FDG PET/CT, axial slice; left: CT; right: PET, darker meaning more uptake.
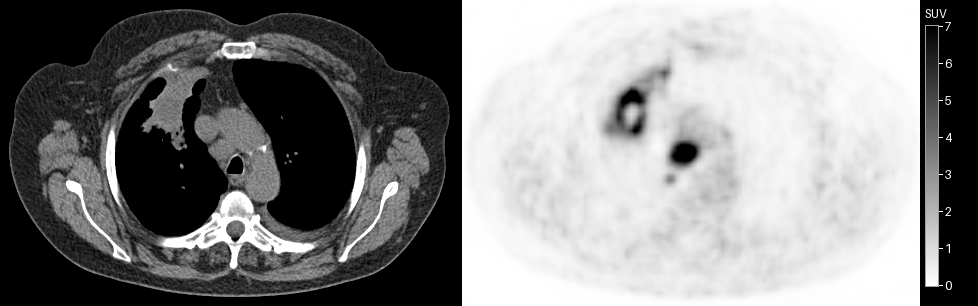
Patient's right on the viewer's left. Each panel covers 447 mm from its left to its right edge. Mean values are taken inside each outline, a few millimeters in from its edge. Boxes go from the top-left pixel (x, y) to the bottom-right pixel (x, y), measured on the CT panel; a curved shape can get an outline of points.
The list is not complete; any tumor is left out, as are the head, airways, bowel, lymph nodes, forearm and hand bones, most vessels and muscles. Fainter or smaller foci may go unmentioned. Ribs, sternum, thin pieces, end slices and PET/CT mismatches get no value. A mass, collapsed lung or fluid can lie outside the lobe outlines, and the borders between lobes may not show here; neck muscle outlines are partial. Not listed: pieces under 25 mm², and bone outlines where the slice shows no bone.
The slice passes through the chest.
| Structure | Location | Uptake |
|---|---|---|
| lower lobe of the left lung | (271, 208) to (328, 227) | - |
| upper lobe of the left lung | (233, 60) to (354, 220) | mean SUV 0.4 |
| upper lobe of the right lung | (116, 79) to (226, 233) | mean SUV 0.6 |
| aorta | (219, 108) to (280, 201) | mean SUV 1.6 |
| left paraspinal muscles | (239, 245) to (281, 269) | mean SUV 0.8 |
| right paraspinal muscles | (182, 244) to (229, 269) | mean SUV 0.8 |
| left scapula | outline (391, 182) (397, 184) (397, 189) (384, 201) (379, 217) (371, 229) (349, 249) (346, 258) (340, 260) (346, 248) (376, 218) (383, 192) | - |
| right scapula | outline (67, 181) (80, 185) (89, 216) (128, 256) (128, 260) (114, 255) (112, 244) (87, 218) (79, 196) (67, 187) | - |
| sternum | (222, 42) to (255, 58) | - |
| vertebrae (parts of two levels) | (221, 191) to (252, 212) and outline (225, 217) (238, 217) (239, 219) (244, 219) (244, 221) (249, 224) (249, 230) (256, 236) (263, 239) (271, 247) (269, 249) (261, 249) (249, 240) (239, 241) (242, 234) (245, 232) (245, 222) (239, 220) (238, 218) (233, 218) (228, 221) (224, 227) (224, 230) (231, 241) (219, 240) (207, 247) (199, 247) (198, 244) (202, 240) (202, 237) (218, 230) (221, 227) (222, 219) and (230, 245) to (240, 267) | - |
| right ribs | (107, 131) to (120, 206) and outline (214, 214) (218, 217) (218, 225) (201, 237) (194, 246) (164, 244) (168, 239) (178, 239) (200, 229) (211, 221) | - |
| left ribs | outline (361, 147) (364, 156) (363, 183) (357, 201) (349, 213) and outline (256, 216) (264, 229) (282, 241) (312, 247) (276, 251) (253, 229) (252, 221) | - |
Focal uptake in the chest, near the midline, next to the upper lobe of the right lung and the aorta, at (207, 139) to (237, 167): peak above the display maximum of SUV 7. A focus of increased uptake lies in the chest, right of the midline, next to the upper lobe of the right lung, at (144, 85) to (186, 137); peak above the display maximum of SUV 7. A focus of increased uptake lies in the chest, right of the midline, at (195, 69) to (207, 79); SUV up to 4.7 here. Focal uptake in the right lung field, in or next to the upper lobe of the right lung, at (205, 176) to (211, 181): SUV up to 3.4 here. Focal uptake in the chest, right of the midline, at (182, 75) to (191, 82): SUV up to 3.2 here.